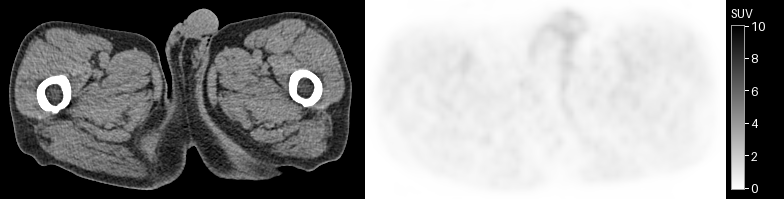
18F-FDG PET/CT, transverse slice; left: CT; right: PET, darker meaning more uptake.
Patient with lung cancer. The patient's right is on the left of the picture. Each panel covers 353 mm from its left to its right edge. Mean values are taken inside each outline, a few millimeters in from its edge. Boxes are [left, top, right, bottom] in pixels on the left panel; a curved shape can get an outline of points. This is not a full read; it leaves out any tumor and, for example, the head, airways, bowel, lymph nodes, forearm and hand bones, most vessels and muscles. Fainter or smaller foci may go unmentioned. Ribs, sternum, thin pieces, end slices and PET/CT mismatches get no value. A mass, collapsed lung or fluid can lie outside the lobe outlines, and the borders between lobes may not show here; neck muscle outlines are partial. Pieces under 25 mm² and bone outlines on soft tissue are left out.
Level of the upper thighs, below the pelvic bones.
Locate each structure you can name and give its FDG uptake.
Anatomy and uptake:
Left gluteus maximus: [282, 118, 327, 154]; SUVmean about 0.7
Right gluteus maximus: [43, 124, 133, 171]; SUVmean about 0.6
Left femur: [289, 69, 322, 106]; SUVmean about 0.7
Right femur: [36, 75, 70, 112]; SUVmean about 0.6